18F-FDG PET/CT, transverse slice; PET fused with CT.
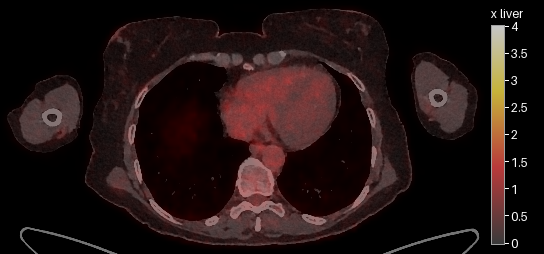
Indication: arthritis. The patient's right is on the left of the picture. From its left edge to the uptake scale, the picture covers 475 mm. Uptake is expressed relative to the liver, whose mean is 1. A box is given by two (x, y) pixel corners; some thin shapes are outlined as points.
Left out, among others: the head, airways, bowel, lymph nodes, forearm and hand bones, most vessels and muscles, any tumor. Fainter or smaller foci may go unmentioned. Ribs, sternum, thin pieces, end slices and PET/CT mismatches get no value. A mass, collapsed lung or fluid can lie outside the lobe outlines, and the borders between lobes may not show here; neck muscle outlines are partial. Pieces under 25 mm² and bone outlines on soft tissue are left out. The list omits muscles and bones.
Thoracic level.
Structures:
Lower lobe of the left lung: (278, 111)-(371, 216); about 0.1 x liver
Lower lobe of the right lung: (135, 108)-(249, 220); about 0.1 x liver
Middle lobe of the right lung: (140, 61)-(225, 117); about 0.1 x liver
Upper lobe of the left lung: (330, 68)-(364, 122)
Heart muscle: outline (311, 70) (322, 70) (333, 79) (336, 108) (321, 137) (307, 146) (294, 148) (275, 131) (269, 115) (291, 84); about 0.5 x liver
Right atrium: (222, 95)-(264, 137); about 0.8 x liver
Left ventricle: (278, 76)-(330, 138); about 0.6 x liver
Right ventricle: (238, 65)-(310, 115); about 0.8 x liver
Aorta: (261, 144)-(285, 170); about 0.8 x liver
IVC: (227, 126)-(251, 139)